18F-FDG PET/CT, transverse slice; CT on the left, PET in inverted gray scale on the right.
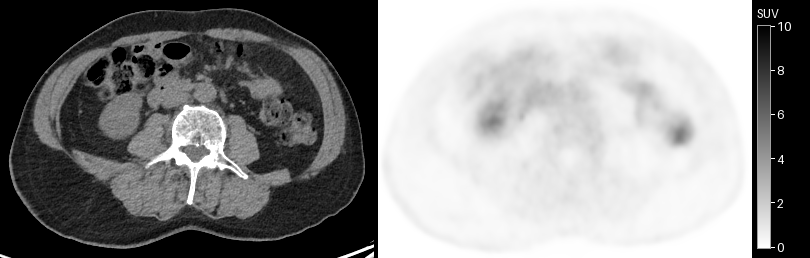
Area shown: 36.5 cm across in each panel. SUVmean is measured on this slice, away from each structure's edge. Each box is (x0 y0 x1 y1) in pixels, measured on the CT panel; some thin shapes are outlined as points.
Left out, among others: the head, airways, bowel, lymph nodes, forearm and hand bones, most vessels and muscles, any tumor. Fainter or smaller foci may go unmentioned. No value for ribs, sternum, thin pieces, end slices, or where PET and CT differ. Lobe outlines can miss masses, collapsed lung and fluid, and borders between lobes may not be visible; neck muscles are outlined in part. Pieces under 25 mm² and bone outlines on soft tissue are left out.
The slice passes through the abdomen.
Outlined structures:
Right kidney: (98 93 140 138); SUVmean about 3.2
Aorta: (194 82 216 102); SUVmean about 1.8
Inferior vena cava: (163 91 188 107); SUVmean about 2.2
Left deep back muscles: (199 175 265 216); SUVmean about 0.7
Right deep back muscles: (114 168 186 216); SUVmean about 0.8
Left psoas: (229 117 256 165); SUVmean about 0.6
Right psoas: (128 114 165 156); SUVmean about 0.6
Vertebra: outline 186,106 203,107 220,117 225,128 222,152 246,175 242,177 228,167 201,166 196,173 191,203 187,202 191,184 187,164 177,164 171,158 146,165 172,145 174,121; SUVmean about 1.5
On PET there is increased uptake at (108 115 122 127), in or next to the right kidney (peak SUV 5.0 in this picture).
Further areas of uptake in the abdomen or pelvis: (297 128 307 141); peak SUV 5.1 in this picture.